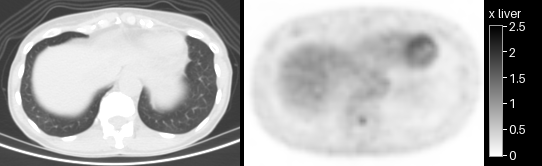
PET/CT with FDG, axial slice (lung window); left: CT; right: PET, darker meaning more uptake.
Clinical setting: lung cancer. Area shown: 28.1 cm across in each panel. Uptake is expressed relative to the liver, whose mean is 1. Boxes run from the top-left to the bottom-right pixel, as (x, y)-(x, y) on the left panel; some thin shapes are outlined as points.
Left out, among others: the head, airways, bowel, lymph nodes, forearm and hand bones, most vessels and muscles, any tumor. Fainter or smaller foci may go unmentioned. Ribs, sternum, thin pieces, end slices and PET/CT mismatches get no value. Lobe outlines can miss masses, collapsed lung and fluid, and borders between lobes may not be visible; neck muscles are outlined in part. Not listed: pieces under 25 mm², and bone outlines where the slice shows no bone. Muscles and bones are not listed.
Level of the lung bases and upper abdomen.
Liver (37, 46)-(137, 105): here 0.9 times the whole liver's mean. Left lower lobe, (138, 37)-(217, 133), mean uptake 0.2 times the liver's. Right lower lobe outline (36, 43) (50, 46) (37, 55) (31, 77) (33, 92) (47, 109) (59, 114) (73, 114) (84, 108) (97, 89) (112, 84) (101, 97) (98, 113) (90, 127) (68, 136) (49, 135) (24, 111) (20, 83) (26, 56): mean uptake 0.2 times the liver's. Right middle lobe at (38, 32)-(89, 45). Myocardium at (158, 34)-(185, 62). Left ventricle at (169, 40)-(178, 50). Right ventricle at (144, 35)-(164, 55). The aorta is at (119, 75)-(141, 95), mean uptake 0.8 times the liver's. Inferior vena cava at (92, 71)-(109, 83).